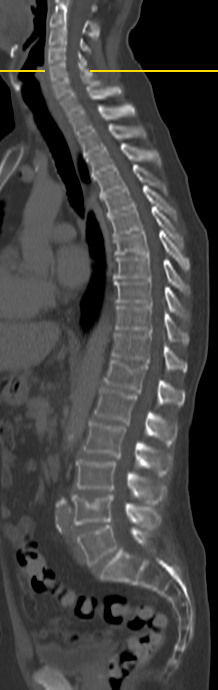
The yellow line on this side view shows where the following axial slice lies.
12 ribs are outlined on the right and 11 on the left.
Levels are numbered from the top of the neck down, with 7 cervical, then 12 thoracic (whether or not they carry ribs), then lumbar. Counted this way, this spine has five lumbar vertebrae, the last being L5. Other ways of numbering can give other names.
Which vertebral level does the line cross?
The slice is at C5.
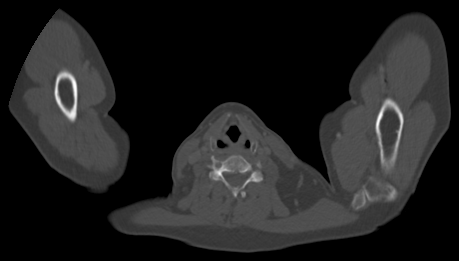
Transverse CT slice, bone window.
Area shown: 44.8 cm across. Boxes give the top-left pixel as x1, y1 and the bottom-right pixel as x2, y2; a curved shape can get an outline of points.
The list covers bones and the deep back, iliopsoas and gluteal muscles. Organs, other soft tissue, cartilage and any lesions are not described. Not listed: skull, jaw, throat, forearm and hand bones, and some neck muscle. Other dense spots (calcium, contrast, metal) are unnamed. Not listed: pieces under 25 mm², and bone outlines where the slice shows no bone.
C5 vertebra at outline 211,156 222,162 230,156 241,156 250,165 250,170 244,172 222,171 221,175 231,187 241,187 251,174 261,179 248,181 241,190 244,196 239,190 234,196 221,179 210,178 208,165 213,164. Part of C6 at x1=253 y1=171 x2=261 y2=178. Left clavicle: x1=352 y1=188 x2=366 y2=208. Left humerus at x1=375 y1=97 x2=403 y2=172. The right humerus is at x1=54 y1=68 x2=77 y2=123. The left scapula is at x1=364 y1=177 x2=396 y2=201.